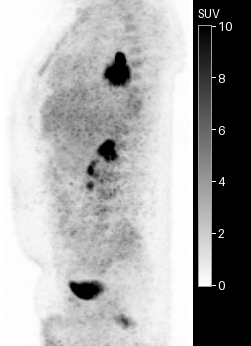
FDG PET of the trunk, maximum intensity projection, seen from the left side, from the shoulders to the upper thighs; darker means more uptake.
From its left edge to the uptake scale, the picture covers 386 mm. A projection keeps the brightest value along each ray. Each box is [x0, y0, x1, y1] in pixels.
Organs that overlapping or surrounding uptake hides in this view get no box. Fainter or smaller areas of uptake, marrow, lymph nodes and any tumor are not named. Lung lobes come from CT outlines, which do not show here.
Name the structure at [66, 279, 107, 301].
Urinary bladder, peak over SUV 10, where the scale ends.
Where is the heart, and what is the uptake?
At [45, 47, 118, 99]; peak SUV 4.5 in this picture.
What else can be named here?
Kidney region: [76, 131, 126, 199]; peak over SUV 10, where the scale ends
Increased uptake at the level of the chest covers [101, 51, 132, 91] (peak over SUV 10, where the scale ends).
Further increased uptake at [113, 314, 130, 328] (peak SUV 7.5 in this picture) lies outside the named organs, though on this projection it may overlap them.